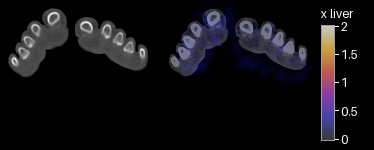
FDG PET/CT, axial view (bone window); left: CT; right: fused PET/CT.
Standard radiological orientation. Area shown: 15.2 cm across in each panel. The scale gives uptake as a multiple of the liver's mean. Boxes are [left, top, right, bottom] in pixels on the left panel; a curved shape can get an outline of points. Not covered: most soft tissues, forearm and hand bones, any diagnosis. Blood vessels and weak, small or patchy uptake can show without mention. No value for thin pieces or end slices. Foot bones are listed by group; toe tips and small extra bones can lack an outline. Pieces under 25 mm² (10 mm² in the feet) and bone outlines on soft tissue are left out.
The slice passes through the ankles or feet.
Anatomy and uptake:
- Left metatarsal and toe bones: [80, 20, 92, 33] and [101, 23, 111, 38] and [113, 32, 122, 45] and [124, 41, 132, 54] and [139, 48, 144, 58]
- Right metatarsal and toe bones: [47, 11, 59, 25] and [31, 23, 41, 36] and [24, 36, 33, 47] and [18, 47, 28, 58] and [11, 57, 18, 66]